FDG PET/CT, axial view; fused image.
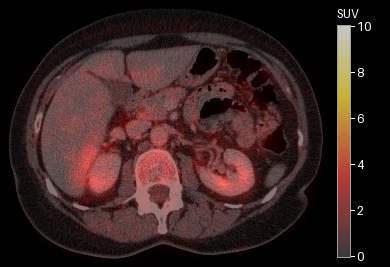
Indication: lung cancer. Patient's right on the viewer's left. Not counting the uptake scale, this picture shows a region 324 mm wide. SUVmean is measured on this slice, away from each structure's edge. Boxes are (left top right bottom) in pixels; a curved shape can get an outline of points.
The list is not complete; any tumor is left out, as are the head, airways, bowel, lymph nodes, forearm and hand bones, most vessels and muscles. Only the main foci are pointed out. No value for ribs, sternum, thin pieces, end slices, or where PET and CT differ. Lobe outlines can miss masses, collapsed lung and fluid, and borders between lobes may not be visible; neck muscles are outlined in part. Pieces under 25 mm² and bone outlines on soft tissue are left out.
The slice passes through the abdomen.
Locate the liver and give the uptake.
Outline 180,46 196,46 198,50 184,70 164,87 144,90 132,82 98,79 109,92 113,113 99,142 95,161 87,172 82,194 71,196 60,190 43,165 40,150 43,120 57,88 93,55 121,52 123,73 130,80 125,61 130,52; mean SUV 1.2.
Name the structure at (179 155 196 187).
Left psoas muscle.
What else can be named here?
Pancreas: (137 88 184 119); mean SUV 1.4
Spleen: (265 166 284 187)
Stomach with its contents: (179 48 219 87); mean SUV 0.5
Right paraspinal muscles: (88 209 155 239); mean SUV 1.0
Left ribs: (299 131 303 145) and (262 188 275 202) and (224 203 241 207)
Vertebrae (parts of two levels): (134 149 183 215) and outline 170,200 178,208 167,212 164,220 166,231 159,233 157,230 159,220 152,211 145,211 145,209 148,202 155,203 156,207 161,209; mean SUV 2.6
Left kidney: (197 149 253 196); mean SUV 2.5
Gallbladder: (104 80 130 104); mean SUV 0.9
IVC: (127 120 149 136); mean SUV 1.6
Right kidney: (90 154 121 193); mean SUV 2.4
Aorta: (150 126 167 145); mean SUV 2.1
Left paraspinal muscles: (170 200 229 236); mean SUV 0.8
Right ribs: (34 113 41 131) and (47 180 56 196) and (74 205 89 208)
Right psoas muscle: (120 163 133 194)